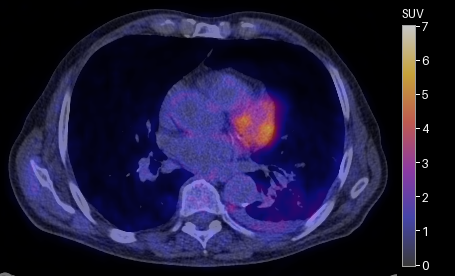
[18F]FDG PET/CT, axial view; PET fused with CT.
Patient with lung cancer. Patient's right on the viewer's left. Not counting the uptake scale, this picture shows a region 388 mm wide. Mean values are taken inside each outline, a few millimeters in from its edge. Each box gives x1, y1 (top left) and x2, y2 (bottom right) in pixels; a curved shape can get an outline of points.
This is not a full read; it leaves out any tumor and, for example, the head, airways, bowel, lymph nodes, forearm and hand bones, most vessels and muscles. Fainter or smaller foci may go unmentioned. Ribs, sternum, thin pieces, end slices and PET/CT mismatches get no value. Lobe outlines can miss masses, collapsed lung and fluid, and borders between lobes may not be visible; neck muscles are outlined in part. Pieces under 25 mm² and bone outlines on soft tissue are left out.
Thoracic level.
[{"structure": "left lower lobe", "location": "outline 305,152 327,156 335,166 338,164 338,169 320,200 321,196 316,196 318,204 310,205 307,215 301,217 299,209 306,209 304,203 315,201 312,197 303,198 299,187 293,189 288,185 299,182 297,169 314,161 297,160 287,171 272,162 257,161 253,156 284,161 and x1=275 y1=188 x2=295 y2=216 and x1=246 y1=202 x2=273 y2=218 and x1=251 y1=171 x2=269 y2=192 and x1=270 y1=173 x2=277 y2=183", "uptake": "SUVmean 0.8"}, {"structure": "right lower lobe", "location": "x1=68 y1=135 x2=189 y2=231", "uptake": "SUVmean 0.6"}, {"structure": "right middle lobe", "location": "x1=81 y1=70 x2=169 y2=152", "uptake": "SUVmean 0.4"}, {"structure": "left upper lobe", "location": "x1=208 y1=39 x2=343 y2=163", "uptake": "SUVmean 0.4"}, {"structure": "right upper lobe", "location": "outline 131,36 215,40 204,57 174,83 170,84 161,75 146,69 114,72 96,81 87,88 81,101 80,123 84,134 68,140 71,98 85,65 105,45", "uptake": "SUVmean 0.2"}, {"structure": "myocardium", "location": "x1=235 y1=95 x2=278 y2=140", "uptake": "SUVmean 3.5"}, {"structure": "left atrium", "location": "x1=176 y1=133 x2=237 y2=169", "uptake": "SUVmean 1.2"}, {"structure": "right atrium", "location": "x1=161 y1=81 x2=183 y2=115", "uptake": "SUVmean 1.2"}, {"structure": "aorta", "location": "x1=175 y1=92 x2=214 y2=129 and x1=224 y1=173 x2=257 y2=204", "uptake": "SUVmean 1.3"}, {"structure": "junction of the right ventricular outflow tract and the main pulmonary artery", "location": "x1=208 y1=72 x2=252 y2=109", "uptake": "SUVmean 1.3"}, {"structure": "left deep back muscles", "location": "x1=210 y1=232 x2=252 y2=254", "uptake": "SUVmean 0.9"}, {"structure": "right deep back muscles", "location": "x1=155 y1=235 x2=198 y2=254", "uptake": "SUVmean 0.9"}, {"structure": "left scapula", "location": "x1=351 y1=178 x2=367 y2=197"}, {"structure": "right scapula", "location": "outline 32,162 47,171 57,196 72,208 72,212 60,205 52,192 39,181 33,170"}, {"structure": "sternum", "location": "x1=191 y1=22 x2=226 y2=37"}, {"structure": "vertebrae (parts of two levels)", "location": "x1=181 y1=179 x2=223 y2=215 and x1=210 y1=221 x2=218 y2=226 and outline 185,225 199,232 214,229 220,225 220,231 207,238 204,246 194,235 182,231 182,227", "uptake": "SUVmean 1.5"}, {"structure": "right ribs", "location": "x1=59 y1=95 x2=69 y2=164 and x1=70 y1=184 x2=95 y2=223 and x1=172 y1=214 x2=181 y2=229 and x1=111 y1=230 x2=135 y2=241"}, {"structure": "left ribs", "location": "outline 330,68 337,72 343,87 347,102 347,118 344,117 342,112 341,101 and x1=339 y1=148 x2=351 y2=187 and outline 328,202 330,204 332,202 332,206 326,217 307,234 292,240 304,231 308,219 and x1=222 y1=210 x2=252 y2=236"}]